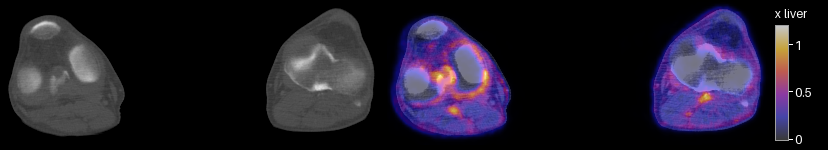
PET/CT with FDG, transverse slice (bone window); CT on the left, PET fused with CT on the right.
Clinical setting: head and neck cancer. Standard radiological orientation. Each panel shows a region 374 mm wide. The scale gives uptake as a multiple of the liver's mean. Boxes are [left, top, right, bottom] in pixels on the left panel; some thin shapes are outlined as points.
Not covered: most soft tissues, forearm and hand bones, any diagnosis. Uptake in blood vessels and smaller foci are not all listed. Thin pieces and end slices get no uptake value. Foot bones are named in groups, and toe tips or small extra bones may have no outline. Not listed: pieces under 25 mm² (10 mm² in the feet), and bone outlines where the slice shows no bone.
At or near the knees.
On this slice:
- Right femur: [66, 43, 100, 85] and [17, 64, 44, 97]; mean uptake 0.1 times the liver's outside the focus
- Left fibula: [353, 101, 360, 106]
- Right patella: [29, 20, 60, 39]; mean uptake 0.1 times the liver's
- Left tibia: [284, 38, 366, 95]; mean uptake 0.1 times the liver's
- Right tibia: [48, 70, 68, 94]
Focal uptake at the edge of the right femur, at [96, 70, 101, 85]: peak uptake 1.1 times the liver's mean. There is a focus of increased uptake at the edge of the right tibia (peak uptake 1.0 times the liver's mean), at [46, 72, 56, 80]. A blood vessel, other physiologic uptake, inflammation or a lesion can look like this.